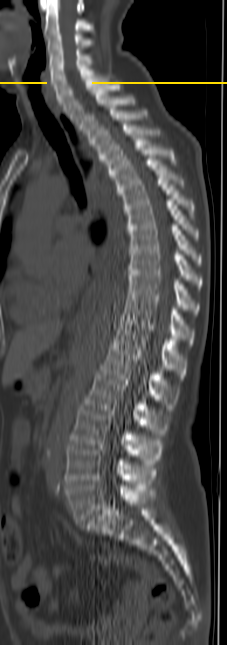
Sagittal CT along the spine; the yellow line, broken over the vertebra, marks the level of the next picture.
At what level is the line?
Level: C6.
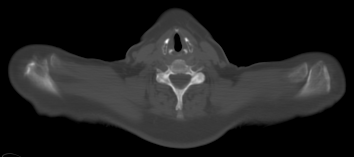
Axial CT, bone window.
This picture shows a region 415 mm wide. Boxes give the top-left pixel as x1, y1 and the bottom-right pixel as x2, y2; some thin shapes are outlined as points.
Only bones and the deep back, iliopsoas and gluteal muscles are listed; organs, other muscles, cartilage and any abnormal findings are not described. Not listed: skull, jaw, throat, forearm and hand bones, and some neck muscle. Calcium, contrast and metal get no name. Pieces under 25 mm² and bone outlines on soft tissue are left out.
Part of C5: x1=173 y1=60 x2=182 y2=65. C6: outline 183,62 194,72 201,68 204,79 188,86 181,97 179,109 176,108 178,99 173,89 156,80 156,69 165,72 167,66 177,66. The left clavicle is at x1=293 y1=66 x2=307 y2=78. Left scapula: x1=301 y1=69 x2=328 y2=94. Right scapula at x1=26 y1=63 x2=55 y2=91. Left paraspinal muscles (part) at x1=186 y1=94 x2=204 y2=112. The right paraspinal muscles (part) are at x1=150 y1=91 x2=170 y2=109.